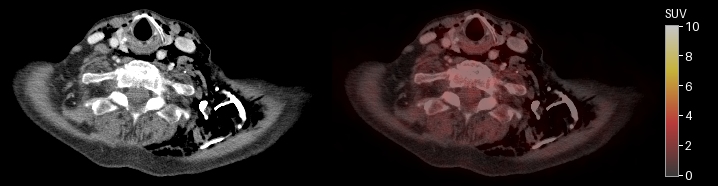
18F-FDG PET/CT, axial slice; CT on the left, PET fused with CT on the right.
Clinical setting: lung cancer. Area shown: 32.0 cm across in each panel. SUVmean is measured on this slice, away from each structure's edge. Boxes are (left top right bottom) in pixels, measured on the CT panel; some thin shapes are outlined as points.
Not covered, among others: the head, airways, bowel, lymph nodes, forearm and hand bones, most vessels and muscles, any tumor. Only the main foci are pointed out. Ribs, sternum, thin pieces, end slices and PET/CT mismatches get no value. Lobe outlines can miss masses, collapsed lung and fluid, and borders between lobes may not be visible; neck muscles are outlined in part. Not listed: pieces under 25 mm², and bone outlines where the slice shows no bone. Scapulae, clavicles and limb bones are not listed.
Level of the thoracic inlet.
Structures:
- Left deep back muscles: (140 115 166 141); SUVmean about 1.1
- Right deep back muscles: (98 112 126 140); SUVmean about 1.0
- Vertebrae (parts of three levels): (124 61 157 75) and (118 70 166 94) and (94 92 126 114) and (144 98 160 109) and (117 99 126 104) and (154 99 163 104) and (157 105 179 121); SUVmean about 1.4
- Right ribs: (82 73 113 83) and (89 99 99 106)
- Left rib: (173 84 193 94)